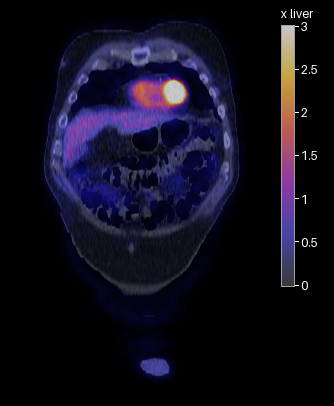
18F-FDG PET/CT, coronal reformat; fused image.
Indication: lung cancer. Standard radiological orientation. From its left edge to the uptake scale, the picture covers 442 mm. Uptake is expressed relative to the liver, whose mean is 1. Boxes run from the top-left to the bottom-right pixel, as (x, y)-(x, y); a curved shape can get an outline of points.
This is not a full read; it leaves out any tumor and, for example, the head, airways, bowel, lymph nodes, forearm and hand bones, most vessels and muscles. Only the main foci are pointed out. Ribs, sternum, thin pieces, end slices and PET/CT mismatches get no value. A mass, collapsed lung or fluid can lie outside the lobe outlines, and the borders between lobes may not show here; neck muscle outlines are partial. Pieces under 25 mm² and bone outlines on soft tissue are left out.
The plane lies in the front part of the trunk.
[{"structure": "gallbladder", "location": "(67, 144)-(86, 165)", "uptake": "mean uptake 0.7 times the liver's"}, {"structure": "liver", "location": "outline (84, 109) (89, 109) (94, 116) (97, 115) (97, 112) (110, 112) (111, 116) (121, 116) (122, 112) (156, 112) (157, 116) (169, 116) (169, 118) (167, 121) (157, 124) (156, 127) (144, 127) (143, 130) (137, 130) (136, 133) (118, 133) (116, 127) (113, 127) (112, 124) (106, 124) (105, 127) (101, 127) (97, 131) (92, 140) (85, 140) (80, 146) (73, 146) (69, 155) (66, 156) (64, 165) (64, 134) (70, 122) (80, 116)", "uptake": "mean uptake on this slice 0.9 times the whole liver's mean"}, {"structure": "right middle lobe", "location": "(73, 69)-(133, 108)", "uptake": "mean uptake 0.1 times the liver's"}, {"structure": "left upper lobe", "location": "outline (147, 66) (179, 66) (180, 69) (189, 69) (190, 72) (195, 72) (197, 80) (203, 84) (204, 90) (207, 91) (212, 100) (212, 105) (204, 105) (203, 108) (200, 108) (191, 99) (190, 91) (187, 90) (186, 84) (182, 80) (174, 77) (173, 74) (168, 74) (167, 71) (153, 71) (152, 68) (147, 68)", "uptake": "mean uptake 0.1 times the liver's"}, {"structure": "right upper lobe", "location": "(96, 72)-(113, 74) and (119, 69)-(131, 74)"}, {"structure": "stomach", "location": "(131, 119)-(191, 152)", "uptake": "mean uptake 0.2 times the liver's"}, {"structure": "myocardium", "location": "(164, 81)-(184, 105)", "uptake": "peak above 3 times the liver's mean, the top of the scale"}, {"structure": "left ventricle", "location": "(174, 91)-(178, 99)"}, {"structure": "right ventricle", "location": "(131, 81)-(170, 111)", "uptake": "mean uptake 1.5 times the liver's"}, {"structure": "sternum", "location": "(131, 47)-(149, 65)"}, {"structure": "right rib", "location": "(59, 116)-(64, 124)"}, {"structure": "left ribs", "location": "(188, 62)-(195, 68) and (200, 75)-(207, 83) and (209, 91)-(215, 99) and (217, 106)-(224, 118) and (224, 131)-(229, 146)"}]